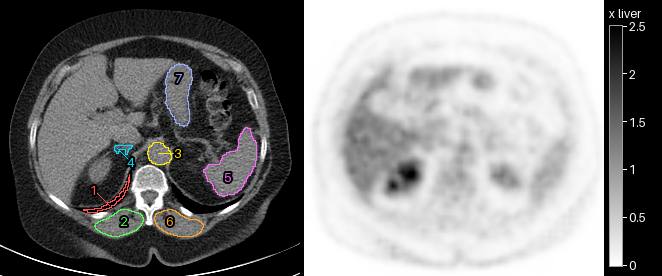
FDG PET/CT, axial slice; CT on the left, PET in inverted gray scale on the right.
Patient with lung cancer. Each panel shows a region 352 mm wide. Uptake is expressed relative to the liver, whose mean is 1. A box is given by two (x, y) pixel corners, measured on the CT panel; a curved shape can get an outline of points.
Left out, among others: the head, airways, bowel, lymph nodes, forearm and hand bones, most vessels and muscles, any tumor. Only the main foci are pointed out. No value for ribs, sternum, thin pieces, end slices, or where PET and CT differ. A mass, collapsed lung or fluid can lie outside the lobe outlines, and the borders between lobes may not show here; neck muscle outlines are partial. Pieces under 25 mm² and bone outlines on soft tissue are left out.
Level of the lung bases and upper abdomen.
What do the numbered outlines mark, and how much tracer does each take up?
1: right lower lobe
2: right deep back muscles, mean uptake 0.4 times the liver's
3: aorta, mean uptake 0.8 times the liver's
4: right adrenal gland
5: spleen, mean uptake 0.5 times the liver's
6: left deep back muscles, mean uptake 0.3 times the liver's
7: stomach, mean uptake 0.6 times the liver's
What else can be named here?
Right kidney: (88, 158)-(110, 182); mean uptake 2.0 times the liver's
Liver: (38, 54)-(177, 201); here 0.9 times the whole liver's mean
Left lower lobe: outline (172, 184) (181, 195) (199, 205) (213, 207) (234, 201) (225, 207) (209, 212) (193, 212) (181, 203) (172, 189)
Inferior vena cava: (112, 127)-(141, 144); mean uptake 0.8 times the liver's
Portal and splenic vein: (93, 109)-(124, 121) and (201, 140)-(216, 160)
Vertebrae (parts of two levels): (132, 165)-(167, 204) and (137, 203)-(161, 224); mean uptake 0.8 times the liver's
Right ribs: (30, 123)-(36, 145) and (50, 194)-(66, 208) and (92, 213)-(106, 217)
Left ribs: (248, 91)-(257, 107) and (261, 138)-(266, 158) and (220, 202)-(238, 214) and (180, 208)-(192, 215)
Increased uptake in or close to the right kidney lies at (87, 182)-(91, 187) and (96, 167)-(111, 180); brightest of these: peak over 2.5 x liver, where the scale ends.